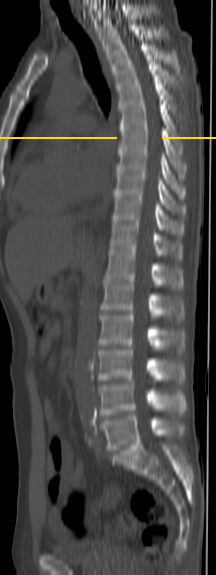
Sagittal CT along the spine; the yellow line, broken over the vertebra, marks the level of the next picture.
The line crosses the T7 vertebral body.
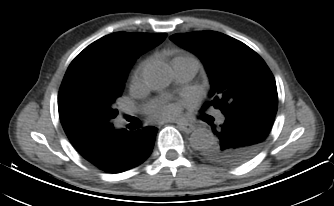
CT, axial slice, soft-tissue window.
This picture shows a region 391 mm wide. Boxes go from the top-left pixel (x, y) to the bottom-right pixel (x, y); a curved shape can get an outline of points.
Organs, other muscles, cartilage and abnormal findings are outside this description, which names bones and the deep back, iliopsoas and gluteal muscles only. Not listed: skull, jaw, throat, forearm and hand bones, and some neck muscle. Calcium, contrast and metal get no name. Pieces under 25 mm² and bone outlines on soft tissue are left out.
Part of T6 at (171, 168) to (175, 175). T7: (147, 127) to (192, 174). Left rib 4: (230, 34) to (259, 51). Left rib 5: (276, 78) to (284, 101). Left rib 6 at (271, 116) to (283, 139). The left rib 7 is at outline (261, 153) (264, 154) (262, 159) (249, 170) (240, 174) (231, 172) (251, 161). The right rib 4 is at (66, 35) to (101, 63). Right rib 5 at (51, 95) to (57, 125). Right rib 6: (61, 140) to (82, 166). Right rib 7 at (102, 170) to (136, 180). The sternum is at (152, 20) to (175, 31). The left scapula is at (272, 128) to (303, 153). Right scapula: (32, 132) to (68, 160). Left paraspinal muscles: (178, 167) to (209, 184). Right paraspinal muscles at (138, 169) to (170, 186).